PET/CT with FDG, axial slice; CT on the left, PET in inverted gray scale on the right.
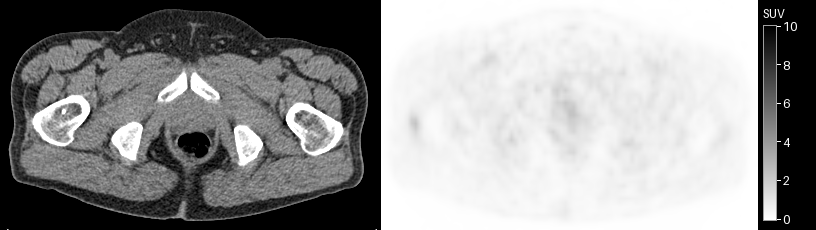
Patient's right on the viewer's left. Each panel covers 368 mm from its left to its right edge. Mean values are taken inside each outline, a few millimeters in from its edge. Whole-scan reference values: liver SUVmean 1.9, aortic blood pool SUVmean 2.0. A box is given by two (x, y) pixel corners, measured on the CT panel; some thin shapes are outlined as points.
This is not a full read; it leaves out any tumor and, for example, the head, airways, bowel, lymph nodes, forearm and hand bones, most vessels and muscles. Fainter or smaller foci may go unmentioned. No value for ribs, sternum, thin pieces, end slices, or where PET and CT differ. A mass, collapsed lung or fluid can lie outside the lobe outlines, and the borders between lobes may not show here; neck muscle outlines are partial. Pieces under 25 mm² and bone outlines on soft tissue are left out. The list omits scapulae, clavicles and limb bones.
Pelvis.
[{"structure": "left gluteus maximus", "location": "(208, 155)-(348, 204)", "uptake": "SUVmean 0.5"}, {"structure": "right gluteus maximus", "location": "(24, 146)-(169, 200)", "uptake": "SUVmean 0.4"}, {"structure": "left iliopsoas", "location": "(287, 76)-(311, 100)", "uptake": "SUVmean 0.7"}, {"structure": "right iliopsoas", "location": "(70, 67)-(94, 91)", "uptake": "SUVmean 0.8"}, {"structure": "left hip bone", "location": "(234, 126)-(262, 165) and (191, 72)-(219, 105)", "uptake": "SUVmean 0.9"}, {"structure": "right hip bone", "location": "(112, 122)-(142, 160) and (157, 72)-(187, 105)", "uptake": "SUVmean 1.1"}]